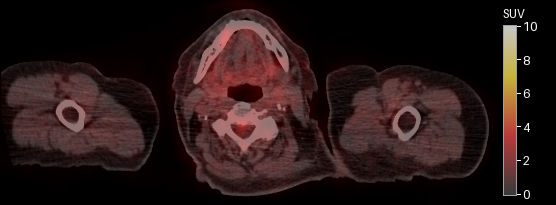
PET/CT with FDG, transverse slice; PET fused with CT.
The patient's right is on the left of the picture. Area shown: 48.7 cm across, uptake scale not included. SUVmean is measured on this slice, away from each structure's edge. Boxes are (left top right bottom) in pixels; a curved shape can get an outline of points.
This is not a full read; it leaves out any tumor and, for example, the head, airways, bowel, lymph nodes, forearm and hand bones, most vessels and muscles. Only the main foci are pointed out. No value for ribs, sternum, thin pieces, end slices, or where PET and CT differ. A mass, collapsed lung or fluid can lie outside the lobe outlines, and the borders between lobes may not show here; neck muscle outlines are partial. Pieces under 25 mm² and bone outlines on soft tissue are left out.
Level of the middle cervical spine.
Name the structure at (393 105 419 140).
Left humerus, SUVmean 0.8.
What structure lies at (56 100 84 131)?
Right humerus, SUVmean 0.9.
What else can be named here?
Cervical vertebrae (parts of two levels): (232 103 250 109) and (212 109 277 151); SUVmean 1.5